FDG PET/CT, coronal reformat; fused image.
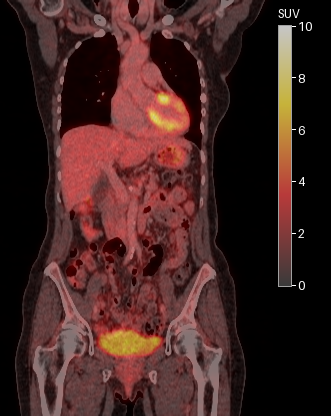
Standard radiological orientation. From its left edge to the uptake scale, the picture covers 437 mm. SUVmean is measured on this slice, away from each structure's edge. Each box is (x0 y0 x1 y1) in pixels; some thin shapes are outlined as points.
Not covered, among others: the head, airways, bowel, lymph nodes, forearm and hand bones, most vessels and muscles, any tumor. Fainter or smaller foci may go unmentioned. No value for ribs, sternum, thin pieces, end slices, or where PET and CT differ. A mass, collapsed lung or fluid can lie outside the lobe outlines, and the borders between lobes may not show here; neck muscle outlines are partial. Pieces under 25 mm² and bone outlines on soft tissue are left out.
The plane lies in the middle of the trunk.
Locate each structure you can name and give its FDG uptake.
Urinary bladder (97 332 160 355): peak SUV 7.1 in this picture. Gallbladder, (91 176 103 203), SUVmean 1.5, below the liver. Liver, outline 82,126 106,127 111,131 122,133 125,137 147,139 148,141 152,139 159,139 160,141 185,139 189,142 190,147 179,145 174,141 161,143 143,160 124,168 120,168 115,158 97,160 94,164 100,167 101,170 91,196 86,200 75,203 66,211 60,185 61,139 69,129, SUVmean 3.0. Left lower lobe: (185 135 200 147). The right lower lobe is at (60 111 108 136), SUVmean 0.7, well below the liver. Right middle lobe (61 82 115 121): SUVmean 0.5, well below the liver. The left upper lobe is at (151 34 200 136), SUVmean 0.6, well below the liver. Right upper lobe (63 34 118 85): SUVmean 0.5, well below the liver. Pancreas (110 193 125 216) and (146 174 157 192): SUVmean 2.2, below the liver. Stomach, (153 142 189 168), SUVmean 3.6, above the liver. Left thyroid lobe, (135 0 147 23), SUVmean 1.7, below the liver. The right thyroid lobe is at (119 0 129 21), SUVmean 2.0, below the liver. The myocardium is at outline 158,94 171,94 181,99 184,103 189,112 190,125 183,134 179,136 160,136 148,130 146,114 150,116 154,126 166,133 176,133 185,125 184,112 179,103 174,100 158,100 156,96, SUVmean 4.6, above the liver. Right atrium (110 88 143 130): SUVmean 2.3, below the liver. The left ventricle is at (144 97 184 132), SUVmean 4.4, above the liver. Right ventricle, (132 124 152 136), SUVmean 2.8, similar to the liver. Aorta (121 45 153 106) and (127 195 137 244): SUVmean 2.4, below the liver. Left common iliac artery: (135 245 141 259). The left iliac artery is at (160 304 164 310). Right common iliac artery: (123 247 133 263). Right iliac artery at (93 305 96 310). Left external iliac vein at (161 311 166 319). Right external iliac vein: (91 311 96 319). Inferior vena cava at (116 212 125 241). Portal and splenic vein outline 110,159 113,159 111,166 117,179 124,187 126,198 124,196 122,198 116,192 105,172 95,164 97,161 109,161 and (144 191 150 198): SUVmean 2.3, below the liver. Pulmonary artery, (140 64 159 85), SUVmean 2.3, below the liver. The left gluteus medius is at (207 279 224 338), SUVmean 1.0. Right gluteus medius (31 283 50 344): SUVmean 0.9. Left gluteus minimus (197 289 214 340): SUVmean 0.9. Right gluteus minimus, outline 51,281 56,285 61,312 56,329 45,342 41,342 50,325 52,314, SUVmean 0.9. Left iliopsoas, (160 272 197 319), SUVmean 1.1. Right iliopsoas (65 272 103 319): SUVmean 1.1. The left ilium and acetabulum are at outline 205,262 214,270 215,274 212,278 208,278 199,290 192,311 192,318 195,324 193,331 183,331 178,336 176,334 172,336 169,341 170,353 167,355 165,353 165,345 169,324 179,316 193,289 196,277, SUVmean 1.6. The left inferior pubic (ischiopubic) ramus is at (148 369 156 383). Right ilium and acetabulum outline 52,260 56,262 62,282 78,314 82,319 86,320 89,326 93,349 91,355 88,351 90,345 86,340 83,342 83,339 78,334 65,333 62,327 66,313 60,292 50,275 44,273 46,266: SUVmean 1.3. The right inferior pubic (ischiopubic) ramus is at (102 369 110 381). Left clavicle: (162 15 172 25). Right clavicle: (94 15 104 25). Left femur, (174 330 221 415), SUVmean 0.7. The right femur is at (33 330 84 415), SUVmean 0.7. Left humerus: (215 0 232 16). Right humerus, (40 0 62 16), SUVmean 0.5. The right ribs are at (94 30 103 36) and (75 41 80 48) and (63 58 67 65) and (60 77 63 83) and (57 96 60 100) and (57 107 60 113) and (57 120 60 130) and (57 146 59 155) and (57 171 59 179) and (57 193 59 201). Left ribs: (163 32 171 38) and (184 41 189 50) and (197 60 200 68) and (200 79 204 85) and (200 94 204 102) and (201 109 204 115) and (200 122 203 134) and (201 150 204 160) and (202 174 204 183) and (200 197 202 205).